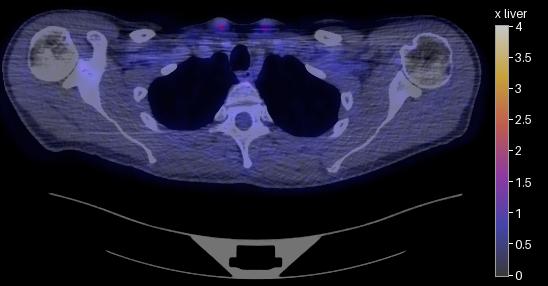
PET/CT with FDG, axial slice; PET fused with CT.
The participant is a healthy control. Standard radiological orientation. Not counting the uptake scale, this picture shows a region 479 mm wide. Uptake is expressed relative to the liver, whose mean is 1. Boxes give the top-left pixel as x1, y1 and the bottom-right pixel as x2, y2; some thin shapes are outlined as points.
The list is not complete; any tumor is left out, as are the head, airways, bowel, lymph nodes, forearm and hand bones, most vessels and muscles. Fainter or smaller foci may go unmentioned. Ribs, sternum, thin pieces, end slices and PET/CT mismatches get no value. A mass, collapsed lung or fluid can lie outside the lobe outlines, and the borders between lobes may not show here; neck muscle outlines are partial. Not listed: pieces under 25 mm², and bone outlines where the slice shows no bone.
Lower neck and top of the chest.
| Structure | Location | Uptake |
|---|---|---|
| left upper lobe | x1=258 y1=59 x2=337 y2=135 | mean uptake 0.2 times the liver's |
| right upper lobe | x1=152 y1=53 x2=235 y2=127 | mean uptake 0.2 times the liver's |
| left deep back muscles | x1=251 y1=137 x2=280 y2=164 | mean uptake 0.5 times the liver's |
| right deep back muscles | x1=203 y1=134 x2=239 y2=164 | mean uptake 0.5 times the liver's |
| left clavicle | x1=315 y1=30 x2=341 y2=45 | - |
| right clavicle | x1=130 y1=29 x2=154 y2=42 | - |
| left humerus | x1=400 y1=33 x2=451 y2=88 | mean uptake 0.2 times the liver's |
| right humerus | x1=29 y1=26 x2=78 y2=81 | mean uptake 0.1 times the liver's |
| left scapula | outline 400,70 421,89 420,94 408,97 366,145 350,153 335,171 331,171 329,169 336,161 364,143 386,118 388,85 | mean uptake 0.4 times the liver's |
| right scapula | outline 92,31 105,39 106,66 99,83 101,107 124,132 150,150 154,158 152,162 140,145 128,140 110,120 87,103 75,86 64,88 62,85 79,58 85,60 93,53 88,38 | mean uptake 0.5 times the liver's |
| vertebrae (parts of two levels) | x1=226 y1=82 x2=259 y2=104 and outline 254,105 260,106 259,121 268,132 255,136 248,143 250,165 246,167 237,140 222,130 211,132 211,128 228,119 229,108 | mean uptake 0.6 times the liver's |
| right ribs | x1=161 y1=65 x2=176 y2=73 and x1=134 y1=88 x2=146 y2=101 and x1=215 y1=105 x2=226 y2=117 and x1=141 y1=112 x2=156 y2=128 | - |
| left ribs | x1=306 y1=65 x2=325 y2=78 and x1=341 y1=92 x2=351 y2=108 and x1=261 y1=106 x2=271 y2=120 and x1=331 y1=119 x2=347 y2=136 | - |